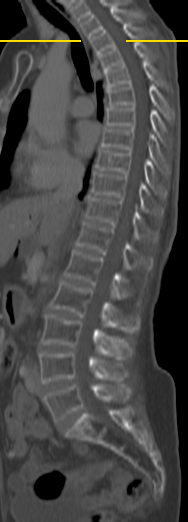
The yellow line on this side view shows where the following axial slice lies.
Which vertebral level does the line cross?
The line runs through the body of T3.
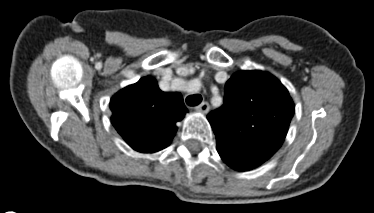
Transverse CT slice, soft-tissue window.
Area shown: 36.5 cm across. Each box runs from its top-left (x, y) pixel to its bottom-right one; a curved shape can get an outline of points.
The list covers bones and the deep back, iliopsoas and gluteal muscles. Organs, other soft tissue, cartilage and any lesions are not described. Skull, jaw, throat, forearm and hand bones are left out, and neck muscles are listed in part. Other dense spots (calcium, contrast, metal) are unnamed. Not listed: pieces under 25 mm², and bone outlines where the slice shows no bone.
Labeled structures:
- T3: (181, 114) to (211, 142) and (181, 154) to (195, 178)
- Part of T4: (198, 148) to (223, 170) and (163, 151) to (177, 162) and (178, 147) to (189, 155)
- Left rib 1: (241, 60) to (263, 69)
- Left rib 2: (281, 79) to (294, 93)
- Left rib 3: (295, 103) to (300, 119)
- Left rib 4: (210, 142) to (218, 161) and (286, 126) to (294, 144)
- Left rib 5: (238, 162) to (274, 178)
- Right rib 1: (121, 76) to (139, 85)
- Right rib 2: (99, 97) to (108, 110)
- Right rib 3: (103, 116) to (109, 130)
- Right rib 4: (116, 140) to (154, 159) and (158, 146) to (175, 159)
- Left clavicle: (207, 48) to (231, 66)
- Right clavicle: (143, 51) to (175, 68)
- Right humerus: (51, 56) to (81, 89)
- Left scapula: outline (319, 109) (323, 109) (325, 115) (318, 117) (314, 122) (315, 140) (296, 164) (294, 169) (296, 177) (280, 179) (269, 186) (271, 179) (285, 176) (296, 159) (304, 152) (313, 138) (312, 112)
- Right scapula: (51, 83) to (89, 140)
- Left paraspinal muscles: (193, 165) to (220, 184)
- Right paraspinal muscles: (160, 160) to (185, 179)